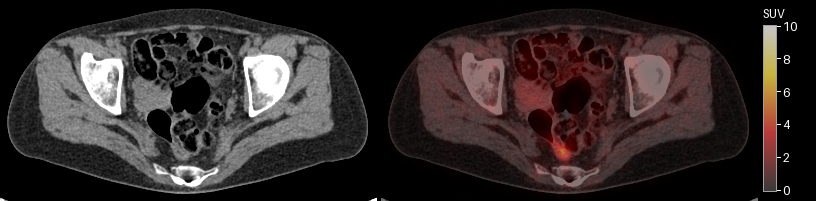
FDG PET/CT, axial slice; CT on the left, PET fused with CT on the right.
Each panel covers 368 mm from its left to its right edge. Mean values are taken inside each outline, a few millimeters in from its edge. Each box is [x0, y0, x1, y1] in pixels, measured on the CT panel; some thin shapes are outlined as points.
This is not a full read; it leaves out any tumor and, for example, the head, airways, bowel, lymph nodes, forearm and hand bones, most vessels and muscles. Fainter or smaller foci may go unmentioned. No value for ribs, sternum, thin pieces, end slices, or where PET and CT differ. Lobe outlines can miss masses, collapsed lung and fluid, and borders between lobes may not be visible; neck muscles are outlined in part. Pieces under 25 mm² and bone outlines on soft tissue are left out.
The slice passes through the pelvis.
| Structure | Location | Uptake |
|---|---|---|
| left external iliac or femoral artery | [254, 37, 262, 45] | - |
| right external iliac or femoral artery | [106, 39, 114, 45] | - |
| left external iliac or femoral vein | [240, 42, 250, 55] | - |
| right external iliac or femoral vein | [115, 43, 125, 55] | - |
| left gluteus maximus | outline 325,106 330,119 325,130 275,142 252,156 239,169 226,172 223,163 238,143 260,129 313,113 | mean SUV 0.5 |
| right gluteus maximus | outline 45,108 60,116 108,129 127,140 147,157 153,173 137,169 127,159 99,145 55,135 43,118 | mean SUV 0.5 |
| left gluteus medius | [286, 65, 327, 115] | mean SUV 0.8 |
| right gluteus medius | [37, 63, 80, 116] | mean SUV 0.7 |
| left gluteus minimus | outline 303,60 311,63 304,85 282,107 271,110 297,75 | mean SUV 1.0 |
| right gluteus minimus | outline 60,59 68,63 79,84 96,104 92,105 78,98 61,82 58,72 | mean SUV 0.8 |
| left iliopsoas muscle | [255, 37, 293, 53] | mean SUV 0.8 |
| right iliopsoas muscle | [71, 37, 116, 58] | mean SUV 0.9 |
| left iliac bone and acetabulum | [244, 55, 288, 117] | mean SUV 0.8 |
| right iliac bone and acetabulum | [81, 53, 122, 114] | mean SUV 1.0 |
| sacrum | [155, 165, 217, 186] | mean SUV 0.8 |
| left femur | [269, 72, 276, 80] | - |
There is also increased uptake at [177, 147, 184, 155] (SUV up to 5.3 here), outside the named organs.